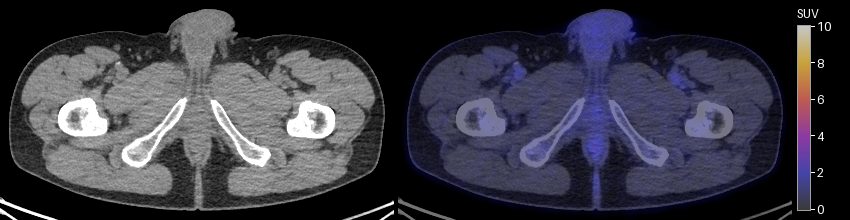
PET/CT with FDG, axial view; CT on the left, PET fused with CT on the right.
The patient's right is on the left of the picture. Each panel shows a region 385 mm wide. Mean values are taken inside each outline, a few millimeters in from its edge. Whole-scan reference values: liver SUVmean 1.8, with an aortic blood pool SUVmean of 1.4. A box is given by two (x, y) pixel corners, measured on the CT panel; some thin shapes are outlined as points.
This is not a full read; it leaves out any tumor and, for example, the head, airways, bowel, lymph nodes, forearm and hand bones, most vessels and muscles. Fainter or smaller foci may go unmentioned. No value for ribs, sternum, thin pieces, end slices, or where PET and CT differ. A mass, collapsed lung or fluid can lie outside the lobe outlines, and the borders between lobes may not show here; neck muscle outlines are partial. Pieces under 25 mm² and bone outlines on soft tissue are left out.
Pelvis.
| Structure | Location | Uptake |
|---|---|---|
| left gluteus maximus | (230, 152)-(344, 194) | SUVmean about 0.5 |
| right gluteus maximus | (48, 147)-(170, 192) | SUVmean about 0.5 |
| left iliopsoas | (295, 93)-(301, 99) | - |
| left inferior pubic (ischiopubic) ramus and ischium | outline (209, 98) (221, 106) (244, 138) (268, 149) (270, 155) (263, 165) (251, 164) (242, 157) (216, 119) | SUVmean about 1.0 |
| right inferior pubic (ischiopubic) ramus and ischium | outline (184, 98) (186, 102) (181, 114) (160, 137) (149, 159) (139, 167) (124, 161) (123, 149) (151, 133) | SUVmean about 1.0 |
| left femur | (287, 100)-(335, 138) | SUVmean about 0.7 |
| right femur | (57, 98)-(107, 136) | SUVmean about 0.7 |